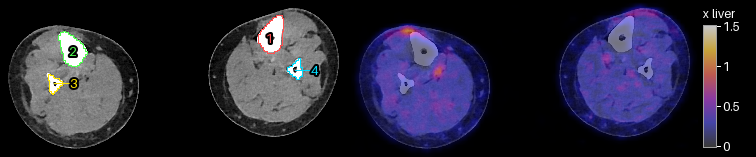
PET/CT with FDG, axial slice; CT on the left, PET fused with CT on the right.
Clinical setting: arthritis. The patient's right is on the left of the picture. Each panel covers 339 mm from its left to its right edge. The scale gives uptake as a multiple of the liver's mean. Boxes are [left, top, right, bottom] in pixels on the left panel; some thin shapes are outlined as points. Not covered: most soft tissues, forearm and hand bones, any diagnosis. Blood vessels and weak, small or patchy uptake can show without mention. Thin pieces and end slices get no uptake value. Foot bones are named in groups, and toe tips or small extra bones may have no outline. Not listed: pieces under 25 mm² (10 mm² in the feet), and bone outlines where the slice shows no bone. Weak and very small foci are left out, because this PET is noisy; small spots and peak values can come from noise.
The slice passes through the lower legs.
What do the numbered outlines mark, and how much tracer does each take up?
1: left tibia, mean uptake 0.1 times the liver's
2: right tibia, mean uptake 0.1 times the liver's
3: right fibula
4: left fibula